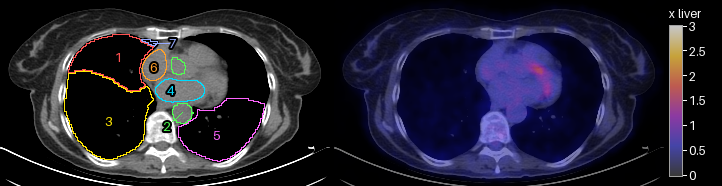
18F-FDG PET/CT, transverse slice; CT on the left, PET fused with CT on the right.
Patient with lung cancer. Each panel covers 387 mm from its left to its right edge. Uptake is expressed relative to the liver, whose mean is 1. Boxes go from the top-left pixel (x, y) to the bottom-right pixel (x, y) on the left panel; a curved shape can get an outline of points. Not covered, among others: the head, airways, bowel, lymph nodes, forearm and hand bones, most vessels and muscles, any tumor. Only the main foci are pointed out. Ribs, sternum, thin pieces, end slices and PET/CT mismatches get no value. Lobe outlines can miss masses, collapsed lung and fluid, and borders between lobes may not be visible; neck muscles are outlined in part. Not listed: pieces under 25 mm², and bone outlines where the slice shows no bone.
Chest.
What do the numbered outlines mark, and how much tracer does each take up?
1: right middle lobe, mean uptake 0.2 times the liver's
2: aorta, mean uptake 0.6 times the liver's
3: right lower lobe, mean uptake 0.2 times the liver's
4: left atrium, mean uptake 0.7 times the liver's
5: left lower lobe, mean uptake 0.2 times the liver's
6: right atrium, mean uptake 0.7 times the liver's
7: right upper lobe
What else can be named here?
Left upper lobe: (188, 33) to (268, 102); mean uptake 0.1 times the liver's
Myocardium: (197, 67) to (225, 96)
Right ventricle: (185, 44) to (214, 66); mean uptake 0.6 times the liver's
Left deep back muscles: (167, 157) to (196, 170)
Right deep back muscles: (130, 157) to (159, 170)
Sternum: (155, 29) to (181, 38)
Vertebra: (148, 112) to (175, 142) and (145, 148) to (183, 160); mean uptake 0.8 times the liver's
Right ribs: (90, 32) to (105, 38) and (63, 54) to (72, 70) and (59, 84) to (64, 102) and (62, 116) to (72, 138) and (89, 154) to (117, 165)
Left ribs: (230, 31) to (237, 34) and (256, 48) to (266, 61) and (268, 74) to (274, 90) and (262, 105) to (269, 125) and (212, 147) to (248, 166)